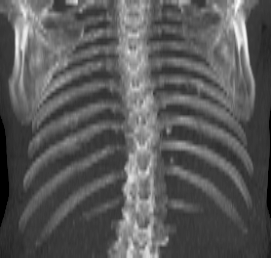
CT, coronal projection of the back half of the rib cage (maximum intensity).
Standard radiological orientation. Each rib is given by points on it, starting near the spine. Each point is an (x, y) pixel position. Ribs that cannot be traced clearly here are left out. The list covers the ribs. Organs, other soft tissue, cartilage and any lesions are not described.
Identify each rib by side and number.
Right 1st rib: (82, 1)
Right 2nd rib: (103, 5) (63, 15)
Left 2nd rib: (161, 1)
Right 3rd rib: (104, 18) (83, 24)
Left 3rd rib: (162, 16) (203, 25)
Right 4th rib: (104, 32) (83, 41)
Left 4th rib: (161, 29) (183, 32)
Right 5th rib: (104, 49) (83, 55) (63, 66)
Left 5th rib: (162, 45) (183, 46) (203, 56)
Right 6th rib: (104, 62) (84, 68) (64, 79)
Left 6th rib: (162, 62) (184, 63) (205, 71)
Right 7th rib: (107, 83) (86, 89) (67, 97)
Left 7th rib: (164, 79) (185, 81) (207, 89)
Right 8th rib: (110, 105) (90, 111) (70, 120)
Left 8th rib: (167, 97) (188, 100) (211, 110)
Right 9th rib: (113, 124) (92, 131) (72, 143)
Left 9th rib: (170, 120) (191, 122) (213, 132)
Right 10th rib: (113, 148) (94, 158) (73, 170)
Left 10th rib: (172, 145) (193, 149) (214, 159)
Right 11th rib: (114, 176) (94, 185) (73, 200)
Left 11th rib: (173, 170) (194, 178) (215, 195)
Right 12th rib: (113, 205) (94, 211)
Left 12th rib: (173, 203) (194, 207)